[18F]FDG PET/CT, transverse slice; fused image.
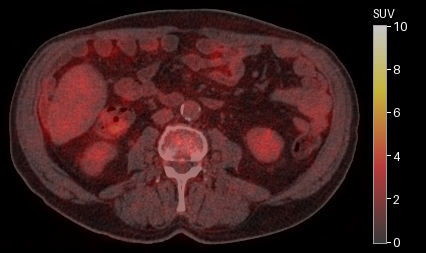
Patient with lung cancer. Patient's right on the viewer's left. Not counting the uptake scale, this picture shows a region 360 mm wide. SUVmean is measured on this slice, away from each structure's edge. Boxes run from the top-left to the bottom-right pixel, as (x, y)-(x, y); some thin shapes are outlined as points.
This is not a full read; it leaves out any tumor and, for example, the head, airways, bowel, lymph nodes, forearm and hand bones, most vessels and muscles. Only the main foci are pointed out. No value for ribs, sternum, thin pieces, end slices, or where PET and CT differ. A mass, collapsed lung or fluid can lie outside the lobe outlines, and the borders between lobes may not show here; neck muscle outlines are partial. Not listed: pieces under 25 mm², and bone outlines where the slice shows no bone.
The slice passes through the abdomen.
On this slice:
Left kidney: (246, 128)-(282, 161); mean SUV 2.8, similar to the liver
Right kidney: (81, 142)-(116, 174); mean SUV 2.7, similar to the liver
Liver: (46, 63)-(107, 144); mean SUV 2.5
Aorta: (180, 100)-(201, 119); mean SUV 1.9, below the liver
IVC: (152, 109)-(173, 124); mean SUV 2.1, below the liver
Left paraspinal muscles: (188, 180)-(245, 225); mean SUV 1.1
Right paraspinal muscles: (117, 182)-(176, 224); mean SUV 1.0
Left psoas muscle: (209, 131)-(239, 168); mean SUV 1.2
Right psoas muscle: (128, 129)-(156, 168); mean SUV 1.2
Vertebra: (158, 126)-(207, 161) and outline (165, 168) (173, 169) (177, 174) (182, 175) (192, 168) (201, 168) (194, 176) (185, 180) (184, 210) (177, 210) (177, 180) (173, 176) (168, 176); mean SUV 2.4
There is also increased uptake at (111, 126)-(116, 130) (SUV up to 4.2 here), outside the named organs.